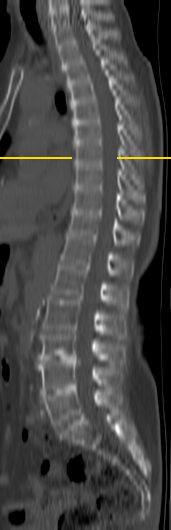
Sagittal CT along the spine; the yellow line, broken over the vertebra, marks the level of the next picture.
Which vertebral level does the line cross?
The slice is at T8.
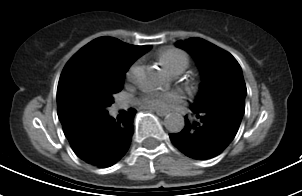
CT, axial slice, soft-tissue window.
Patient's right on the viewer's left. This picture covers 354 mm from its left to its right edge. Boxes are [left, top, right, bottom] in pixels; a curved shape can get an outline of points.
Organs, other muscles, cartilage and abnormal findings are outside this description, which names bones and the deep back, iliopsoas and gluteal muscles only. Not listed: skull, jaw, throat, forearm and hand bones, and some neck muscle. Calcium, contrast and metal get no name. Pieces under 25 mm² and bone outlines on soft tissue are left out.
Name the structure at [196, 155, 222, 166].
Left 8th rib.
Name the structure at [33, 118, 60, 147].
Right scapula.
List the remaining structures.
Right 4th rib: [53, 77, 58, 97]
Right 5th rib: [53, 112, 57, 124]
Left 4th rib: [234, 55, 243, 67]
Left 5th rib: [246, 85, 250, 95]
Left 7th rib: [234, 125, 243, 143]
Left scapula: [245, 111, 267, 136]
Part of T7: [150, 162, 153, 172]
Right 8th rib: [97, 163, 122, 173]
Right deep back muscles: [125, 158, 148, 176]
Left 9th rib: [166, 140, 172, 149]
Sternum: [137, 35, 163, 44]
Right 6th rib: [58, 130, 64, 142]
Right 7th rib: [68, 148, 78, 163]
Left deep back muscles: [155, 156, 187, 173]
T8 vertebra: [136, 114, 164, 141] and outline 160,146 165,147 168,151 159,153 152,158 140,154 132,164 127,162 130,155 139,148 151,151
Left 6th rib: [245, 104, 249, 117]